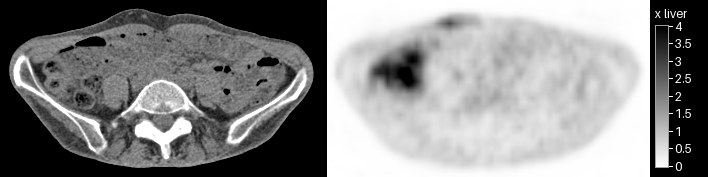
[18F]FDG PET/CT, transverse slice; CT on the left, PET in inverted gray scale on the right.
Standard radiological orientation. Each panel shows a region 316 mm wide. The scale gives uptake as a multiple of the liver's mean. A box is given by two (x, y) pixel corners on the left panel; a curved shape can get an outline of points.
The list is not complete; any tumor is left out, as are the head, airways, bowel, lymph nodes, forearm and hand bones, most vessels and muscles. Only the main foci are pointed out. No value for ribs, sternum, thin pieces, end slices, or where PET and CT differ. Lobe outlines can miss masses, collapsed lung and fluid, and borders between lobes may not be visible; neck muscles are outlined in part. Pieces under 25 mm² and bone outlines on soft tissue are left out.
Lower abdomen, at the iliac crests.
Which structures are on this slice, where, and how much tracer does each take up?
Structures:
- Left iliac artery: (184, 71)-(194, 79)
- Right iliac artery: (139, 69)-(150, 75)
- Left iliac vein: (161, 72)-(192, 90)
- Right iliac vein: (131, 76)-(144, 90)
- Left deep back muscles: (173, 135)-(221, 165); mean uptake 0.6 times the liver's
- Right deep back muscles: (110, 132)-(158, 166); mean uptake 0.6 times the liver's
- Right gluteus medius: (50, 107)-(79, 136)
- Left psoas: (194, 74)-(223, 103); mean uptake 0.7 times the liver's
- Right psoas: (102, 74)-(127, 105); mean uptake 0.7 times the liver's
- Left ilium: outline (302, 67) (306, 69) (306, 83) (298, 96) (262, 116) (240, 142) (228, 143) (231, 124) (283, 94); mean uptake 0.7 times the liver's
- Right ilium: outline (20, 54) (26, 55) (36, 82) (50, 97) (74, 114) (98, 123) (106, 140) (103, 150) (99, 153) (91, 150) (82, 130) (70, 117) (30, 89) (17, 85) (14, 64); mean uptake 0.7 times the liver's
- Vertebra: (120, 80)-(203, 117) and outline (177, 121) (181, 121) (189, 131) (169, 141) (167, 157) (162, 154) (158, 142) (149, 137) (137, 136) (145, 124) (150, 124) (160, 134) (166, 134); mean uptake 1.1 times the liver's
There is increased uptake outside the named organs at (43, 44)-(97, 92) and (114, 19)-(130, 27) (brightest of these: peak above 4 times the liver's mean, the top of the scale).